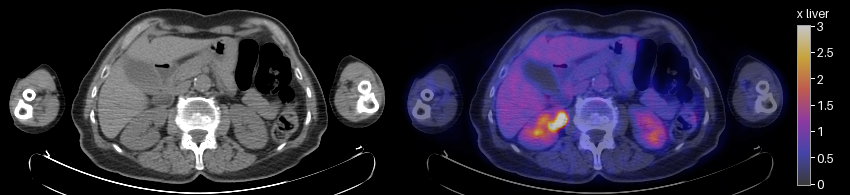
PET/CT with FDG, transverse slice; CT on the left, PET fused with CT on the right.
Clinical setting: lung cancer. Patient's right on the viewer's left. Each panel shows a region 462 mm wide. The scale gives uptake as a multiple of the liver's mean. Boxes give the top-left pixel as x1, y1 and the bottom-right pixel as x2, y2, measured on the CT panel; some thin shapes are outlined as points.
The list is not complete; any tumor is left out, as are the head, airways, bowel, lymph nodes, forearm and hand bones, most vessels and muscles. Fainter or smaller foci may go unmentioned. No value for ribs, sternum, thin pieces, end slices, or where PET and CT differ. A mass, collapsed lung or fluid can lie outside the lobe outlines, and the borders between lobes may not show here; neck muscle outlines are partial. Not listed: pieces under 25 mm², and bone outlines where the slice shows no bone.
The slice passes through the abdomen.
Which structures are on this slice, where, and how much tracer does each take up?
On this slice:
Gallbladder: x1=124 y1=58 x2=157 y2=93; mean uptake 0.3 times the liver's
Left kidney: x1=233 y1=108 x2=267 y2=148; mean uptake 1.3 times the liver's
Right kidney: x1=120 y1=109 x2=164 y2=148; mean uptake 1.5 times the liver's
Liver: outline 140,36 146,36 149,42 160,36 217,39 198,51 169,62 150,64 139,58 126,57 123,70 127,79 143,92 148,102 139,114 133,116 114,137 109,138 101,130 97,110 101,86 112,71 114,63; here 1.0 times the whole liver's mean
Pancreas: x1=172 y1=56 x2=209 y2=82; mean uptake 0.7 times the liver's
Stomach: x1=202 y1=38 x2=237 y2=71; mean uptake 0.7 times the liver's
Aorta: x1=193 y1=75 x2=210 y2=91; mean uptake 0.8 times the liver's
Inferior vena cava: x1=174 y1=81 x2=189 y2=93
Left deep back muscles: x1=205 y1=144 x2=249 y2=172; mean uptake 0.3 times the liver's
Right deep back muscles: x1=141 y1=146 x2=193 y2=172; mean uptake 0.4 times the liver's
Left psoas: x1=221 y1=110 x2=228 y2=132
Right psoas: x1=167 y1=114 x2=175 y2=134
Vertebrae (parts of two levels): x1=176 y1=98 x2=218 y2=148 and outline 189,141 197,148 207,141 210,145 209,147 205,147 201,152 201,168 196,167 195,153 191,149 186,148 186,144; mean uptake 0.7 times the liver's
Right ribs: x1=101 y1=68 x2=107 y2=77 and x1=92 y1=88 x2=95 y2=96 and x1=90 y1=112 x2=94 y2=121
Left ribs: x1=295 y1=69 x2=301 y2=79 and x1=306 y1=88 x2=310 y2=97 and x1=306 y1=112 x2=310 y2=123 and x1=278 y1=144 x2=284 y2=149
Increased uptake in or close to the right kidney lies at x1=136 y1=129 x2=144 y2=135, x1=141 y1=118 x2=148 y2=123 and x1=149 y1=112 x2=169 y2=131; brightest of these: peak above 3 times the liver's mean, the top of the scale.